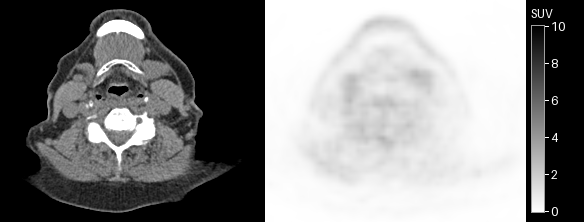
PET/CT with FDG, axial view; CT on the left, PET in inverted gray scale on the right.
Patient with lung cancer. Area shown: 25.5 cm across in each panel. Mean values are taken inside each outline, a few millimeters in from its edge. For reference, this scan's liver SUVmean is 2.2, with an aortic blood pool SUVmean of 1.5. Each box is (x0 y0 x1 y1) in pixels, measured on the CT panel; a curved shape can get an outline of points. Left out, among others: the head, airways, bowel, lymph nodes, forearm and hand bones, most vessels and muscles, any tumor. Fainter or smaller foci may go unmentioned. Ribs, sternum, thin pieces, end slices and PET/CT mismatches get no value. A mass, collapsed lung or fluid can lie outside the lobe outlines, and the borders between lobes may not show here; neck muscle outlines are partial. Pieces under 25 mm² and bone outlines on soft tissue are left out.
Level of the middle cervical spine.
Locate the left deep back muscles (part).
At (129 156 142 169).
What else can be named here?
Cervical vertebrae (parts of two levels): (106 109 136 129) and (140 113 154 138) and outline 91,122 99,125 105,137 117,147 125,144 137,132 138,124 147,125 147,138 123,149 118,165 117,153 104,140 89,140 88,127; SUVmean about 1.8